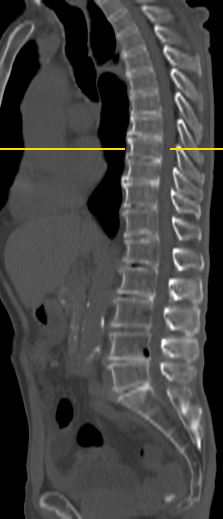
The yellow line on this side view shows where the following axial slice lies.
The line crosses the T9 vertebral body.
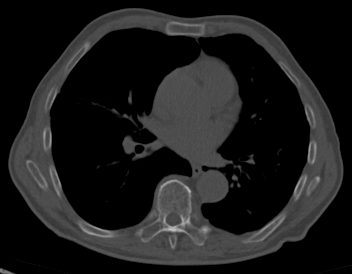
Axial CT, bone window.
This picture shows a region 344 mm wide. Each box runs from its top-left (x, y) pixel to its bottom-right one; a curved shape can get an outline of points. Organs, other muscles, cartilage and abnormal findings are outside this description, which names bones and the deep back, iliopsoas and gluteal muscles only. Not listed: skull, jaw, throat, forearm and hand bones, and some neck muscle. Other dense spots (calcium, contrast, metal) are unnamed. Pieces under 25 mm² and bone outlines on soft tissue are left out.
Anatomy:
- Part of T8: (169, 234) to (177, 247)
- T9 vertebra: (139, 179) to (206, 244)
- Left 5th rib: (279, 63) to (300, 85)
- Left 6th rib: (306, 105) to (314, 127)
- Left 7th rib: (307, 142) to (315, 164)
- Left 8th rib: (293, 176) to (306, 201)
- Left 9th rib: outline (279, 216) (283, 216) (282, 221) (265, 238) (258, 241) (242, 242) (242, 240) (248, 239) and (201, 225) to (209, 232)
- Right 5th rib: (65, 43) to (88, 72)
- Right 6th rib: (45, 88) to (55, 110)
- Right 7th rib: (44, 130) to (51, 152)
- Right 8th rib: (50, 166) to (61, 198)
- Right 9th rib: (79, 222) to (117, 236) and (136, 227) to (144, 236) and (149, 211) to (155, 220)
- Sternum: (166, 22) to (203, 35)
- Left scapula: (307, 178) to (318, 193)
- Right scapula: (26, 160) to (47, 188)
- Left deep back muscles: (178, 237) to (223, 255)
- Right deep back muscles: (135, 236) to (168, 252)